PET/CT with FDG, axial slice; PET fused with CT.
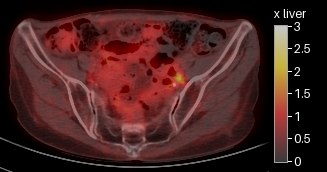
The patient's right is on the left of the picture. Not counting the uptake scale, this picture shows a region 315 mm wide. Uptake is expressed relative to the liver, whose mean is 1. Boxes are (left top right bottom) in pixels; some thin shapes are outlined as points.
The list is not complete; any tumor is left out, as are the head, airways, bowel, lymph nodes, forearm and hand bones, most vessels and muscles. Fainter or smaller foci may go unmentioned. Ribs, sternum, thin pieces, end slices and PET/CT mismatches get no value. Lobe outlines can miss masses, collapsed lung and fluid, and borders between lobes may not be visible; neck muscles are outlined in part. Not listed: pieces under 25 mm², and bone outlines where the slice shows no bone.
Pelvic level.
Anatomy and uptake:
- Left iliac artery: (173 65 180 71)
- Right iliac artery: (91 57 96 63)
- Left iliac vein: (177 70 183 77)
- Right iliac vein: (91 66 96 71)
- Left paraspinal muscles: (148 147 153 151)
- Right paraspinal muscles: (107 145 124 153)
- Left gluteus maximus: outline 233,96 236,96 237,104 226,121 182,146 170,146 174,138; about 0.3 x liver
- Right gluteus maximus: outline 34,98 64,114 99,143 101,148 90,146 48,125 36,113; about 0.4 x liver
- Left gluteus medius: outline 251,43 255,45 257,52 245,75 227,95 202,109 201,106 211,91 241,63; about 0.3 x liver
- Right gluteus medius: outline 17,49 63,93 68,108 57,106 37,93 16,55; about 0.3 x liver
- Left gluteus minimus: outline 243,42 245,43 243,53 234,68 215,85 208,88 211,80 229,65
- Right gluteus minimus: outline 25,48 58,79 60,84 40,70 30,60
- Left iliopsoas muscle: (177 48 222 77); about 0.3 x liver
- Right iliopsoas muscle: (45 46 91 79); about 0.3 x liver
- Left iliac bone: outline 244,21 251,25 251,29 241,40 232,61 206,84 197,105 176,131 172,115 179,101 178,94 191,79 203,74 218,60; about 0.4 x liver
- Right iliac bone: outline 23,21 29,22 50,60 90,91 89,100 94,116 90,134 75,115 65,83 37,60 18,33 17,27; about 0.4 x liver
- Sacrum: outline 92,92 103,100 104,113 112,120 108,123 108,128 120,143 123,134 121,123 143,124 143,134 148,141 159,125 154,119 162,113 168,101 176,96 170,113 174,131 166,141 150,143 136,156 132,156 122,146 104,142 95,134; about 0.3 x liver